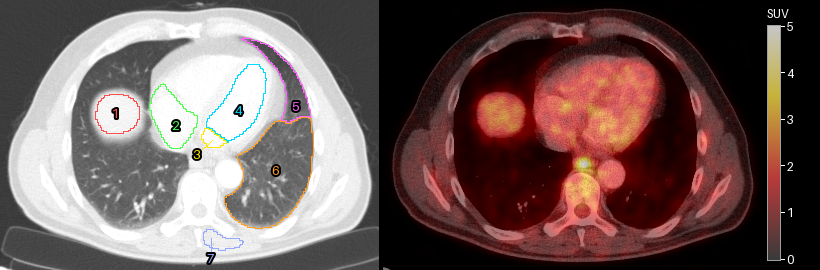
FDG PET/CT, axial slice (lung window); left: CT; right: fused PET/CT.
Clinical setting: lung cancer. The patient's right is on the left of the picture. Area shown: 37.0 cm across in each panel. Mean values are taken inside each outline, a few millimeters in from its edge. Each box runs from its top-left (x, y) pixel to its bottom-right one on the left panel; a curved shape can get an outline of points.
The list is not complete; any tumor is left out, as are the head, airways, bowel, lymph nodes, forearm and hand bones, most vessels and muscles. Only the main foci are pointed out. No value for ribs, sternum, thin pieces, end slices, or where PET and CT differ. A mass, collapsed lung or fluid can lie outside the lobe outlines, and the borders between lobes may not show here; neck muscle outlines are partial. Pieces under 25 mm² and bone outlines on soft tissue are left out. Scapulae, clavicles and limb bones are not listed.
Level of the lung bases and upper abdomen.
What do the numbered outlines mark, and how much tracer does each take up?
1: liver, SUVmean about 2.5
2: right atrium, SUVmean about 1.8, below the liver
3: left atrium
4: left ventricle, SUVmean about 2.1, below the liver
5: left upper lobe, SUVmean about 0.4, well below the liver
6: left lower lobe, SUVmean about 0.7, well below the liver
7: left deep back muscles, SUVmean about 1.1
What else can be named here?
Right lower lobe: (70, 98) to (188, 230); SUVmean about 0.7, well below the liver
Right middle lobe: (77, 38) to (190, 110); SUVmean about 0.3, well below the liver
Myocardium: outline (246, 57) (259, 57) (270, 64) (274, 74) (274, 94) (262, 130) (250, 142) (235, 147) (229, 141) (251, 127) (263, 105) (267, 78) (260, 64) (247, 63) (236, 75) (222, 102) (206, 118) (205, 125) (201, 122) (200, 111) (207, 95) (221, 78); SUVmean about 2.0, below the liver
Right ventricle: (164, 52) to (243, 114); SUVmean about 1.6, below the liver
Aorta: (215, 160) to (242, 188); SUVmean about 1.9, below the liver
Inferior vena cava: (163, 141) to (185, 151)
Right deep back muscles: (152, 229) to (194, 250); SUVmean about 0.9
Sternum: (170, 25) to (199, 37)
Vertebrae (parts of two levels): outline (197, 172) (216, 184) (213, 213) (230, 226) (233, 231) (228, 236) (211, 224) (186, 224) (170, 236) (164, 233) (167, 223) (183, 214) (184, 180) and (195, 228) to (200, 242); SUVmean about 2.4
Right ribs: (90, 42) to (112, 61) and (66, 88) to (76, 111) and (63, 134) to (69, 158) and (69, 178) to (82, 206) and (103, 226) to (140, 239)
Left ribs: (259, 32) to (293, 60) and (308, 91) to (317, 115) and (314, 132) to (322, 153) and (309, 169) to (319, 191) and (262, 218) to (294, 236)
Focal uptake in the lower chest or upper abdomen, near the midline, at (196, 160) to (205, 168): peak over SUV 5, where the scale ends.